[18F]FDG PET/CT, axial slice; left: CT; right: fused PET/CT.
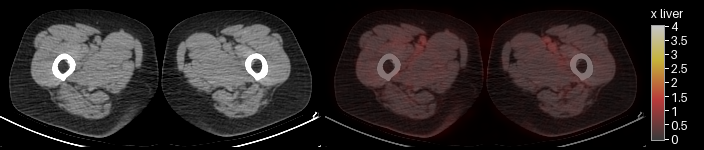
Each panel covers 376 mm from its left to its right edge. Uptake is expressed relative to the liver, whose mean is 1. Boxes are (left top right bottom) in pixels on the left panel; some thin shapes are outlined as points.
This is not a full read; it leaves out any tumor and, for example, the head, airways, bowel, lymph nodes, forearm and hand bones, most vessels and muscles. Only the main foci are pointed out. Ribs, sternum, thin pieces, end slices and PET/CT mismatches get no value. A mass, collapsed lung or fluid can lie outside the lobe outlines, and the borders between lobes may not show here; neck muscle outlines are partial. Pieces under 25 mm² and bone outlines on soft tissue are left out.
Upper thighs.
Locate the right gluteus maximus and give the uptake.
At (58 90 103 117); mean uptake 0.2 times the liver's.
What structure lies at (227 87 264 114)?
Left gluteus maximus, mean uptake 0.2 times the liver's.
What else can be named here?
Left femur: (245 53 267 79); mean uptake 0.2 times the liver's
Right femur: (52 53 75 80); mean uptake 0.2 times the liver's